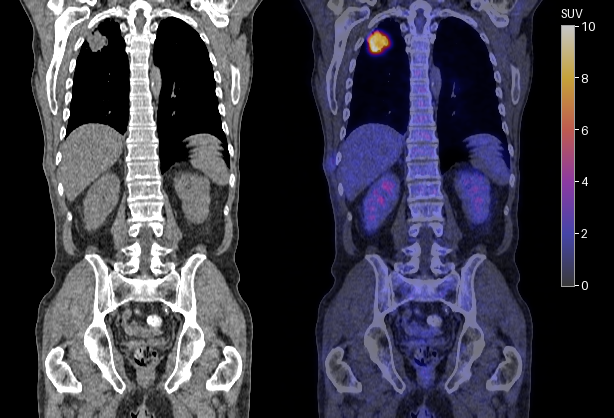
FDG PET/CT, coronal view; CT on the left, PET fused with CT on the right.
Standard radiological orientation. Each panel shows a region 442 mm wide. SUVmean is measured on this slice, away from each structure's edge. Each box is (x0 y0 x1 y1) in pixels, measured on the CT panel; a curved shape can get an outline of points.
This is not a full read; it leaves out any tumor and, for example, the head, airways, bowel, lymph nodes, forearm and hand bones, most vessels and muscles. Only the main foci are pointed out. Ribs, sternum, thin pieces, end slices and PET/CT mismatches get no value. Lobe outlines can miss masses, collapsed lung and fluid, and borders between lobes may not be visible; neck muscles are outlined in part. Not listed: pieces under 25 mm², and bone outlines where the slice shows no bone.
The plane lies in the back part of the trunk.
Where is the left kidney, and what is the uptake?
At (174 172 209 222); SUVmean 1.9, above the liver.
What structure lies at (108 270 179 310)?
Sacrum, SUVmean 1.4.
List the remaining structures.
Right deep back muscles: (119 0 131 5)
Left humerus: (210 0 236 12); SUVmean 0.2
Right psoas: (113 193 125 245); SUVmean 0.5
Right gluteus maximus: (45 311 53 335)
Right scapula: outline 72,4 77,6 86,4 89,14 88,18 79,21 71,28 65,39 64,50 57,67 54,82 56,111 53,113 48,102 46,73 54,53 55,19 63,12 65,7; SUVmean 0.8
Left gluteus minimus: (202 322 215 340)
Right clavicle: (75 0 95 5)
Vertebrae (parts of 17 levels): (130 0 150 10) and (158 0 162 1) and (116 6 135 20) and (144 9 159 20) and (127 21 150 36) and (129 37 149 51) and (130 52 147 66) and (130 67 147 81) and (130 82 149 95) and (130 96 151 110) and (130 111 154 125) and (127 127 157 141) and (126 144 157 158) and (126 161 159 179) and (127 182 161 200) and (129 202 162 220) and (129 223 139 235) and (149 223 161 235) and (122 242 139 254) and (151 244 171 254) and (115 257 138 273) and (151 257 173 273); SUVmean 1.9
Left gluteus maximus: (219 407 221 411)
Left ribs: outline 161,9 170,9 179,15 190,17 195,22 196,27 194,27 192,23 188,23 176,16 160,16 and (151 22 156 29) and (200 34 207 42) and (150 34 154 42) and (209 52 216 65) and (214 71 220 81) and (216 88 220 96) and (219 105 223 115) and (221 122 227 134) and (228 144 232 155) and (230 174 234 185) and (224 206 227 213)
Right ilium, acetabulum and ischium: outline 93,253 100,257 107,270 109,299 112,310 105,313 102,321 110,343 112,365 124,384 124,389 121,393 116,391 113,384 102,376 101,369 91,359 85,346 85,332 94,320 96,288 95,272 85,255 92,255; SUVmean 0.8
Left femur: (206 347 241 391); SUVmean 0.4
Left ilium, acetabulum and ischium: (164 253 204 393); SUVmean 0.9
Right humerus: (48 0 63 18); SUVmean 0.2
Right gluteus medius: (49 259 91 348); SUVmean 0.6
Spleen: (188 135 228 185); SUVmean 1.4, similar to the liver
Aorta: (149 66 160 98)
Right lower lobe: (66 64 128 136); SUVmean 0.4, well below the liver
Right femur: (45 347 81 393); SUVmean 0.4
Left upper lobe: (153 17 210 66); SUVmean 0.3, well below the liver
Right upper lobe: (76 21 126 66); SUVmean 0.4, well below the liver
Left deep back muscles: (148 0 154 3)
Left psoas: (164 199 179 245); SUVmean 0.7
Left gluteus medius: (197 262 242 344); SUVmean 0.6
Right gluteus minimus: (73 328 84 342)
Left lower lobe: (154 60 228 171); SUVmean 0.3, well below the liver
Liver: (59 124 122 200); SUVmean 1.6
Right ribs: outline 112,7 117,9 118,14 105,16 104,18 95,21 90,27 88,27 89,22 92,21 96,15 102,13 103,11 107,11 and (120 22 126 31) and (124 34 129 44) and (74 37 82 50) and (69 60 74 72) and (66 79 72 89) and (65 92 70 104) and (63 109 68 121) and (60 127 65 138) and (56 152 60 164) and (58 184 62 194) and (68 212 70 218)
Left scapula: (191 0 227 27) and (231 66 239 104); SUVmean 0.8
Right kidney: (83 172 119 228); SUVmean 2.2, above the liver
There is a focus of increased uptake in the right lung field, in or next to the right upper lobe (peak above SUV 10, the top of the scale), at (86 30 110 55).